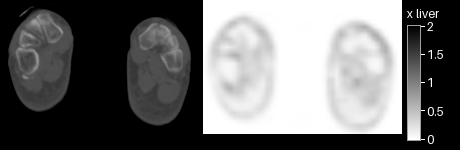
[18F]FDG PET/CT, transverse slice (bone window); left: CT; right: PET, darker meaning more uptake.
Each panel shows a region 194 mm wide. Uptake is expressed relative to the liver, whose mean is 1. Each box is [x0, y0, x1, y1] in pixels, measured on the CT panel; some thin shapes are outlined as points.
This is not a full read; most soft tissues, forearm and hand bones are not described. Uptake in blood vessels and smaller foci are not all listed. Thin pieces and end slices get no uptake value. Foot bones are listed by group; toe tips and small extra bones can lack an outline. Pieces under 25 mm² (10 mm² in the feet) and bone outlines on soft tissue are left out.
The slice passes through the ankles or feet.
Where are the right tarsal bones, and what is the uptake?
At [16, 14, 62, 76]; mean uptake 0.3 times the liver's.
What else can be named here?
Left tarsal bones: [139, 23, 182, 73]; mean uptake 0.2 times the liver's